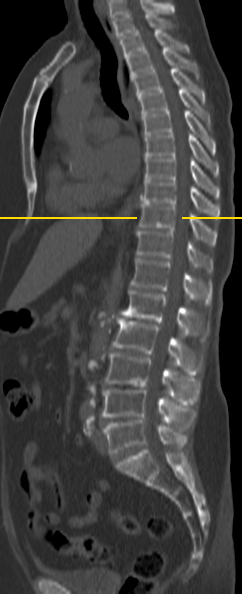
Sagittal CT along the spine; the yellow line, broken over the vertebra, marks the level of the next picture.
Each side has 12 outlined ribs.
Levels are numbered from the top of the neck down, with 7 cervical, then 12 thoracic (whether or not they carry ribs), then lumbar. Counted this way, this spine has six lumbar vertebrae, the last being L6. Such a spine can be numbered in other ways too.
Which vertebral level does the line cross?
The line crosses the T11 vertebral body.
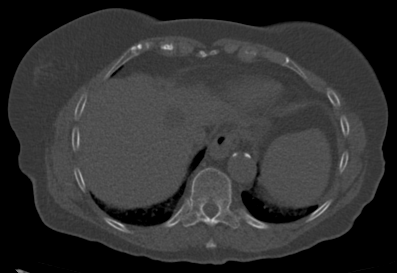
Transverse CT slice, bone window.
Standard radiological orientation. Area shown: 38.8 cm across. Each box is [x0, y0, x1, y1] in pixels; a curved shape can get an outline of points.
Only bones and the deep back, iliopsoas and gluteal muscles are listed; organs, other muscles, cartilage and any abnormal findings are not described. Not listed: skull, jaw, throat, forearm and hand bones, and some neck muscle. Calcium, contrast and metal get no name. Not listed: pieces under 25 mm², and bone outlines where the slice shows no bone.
Part of T10: [207, 239, 215, 247]. The T11 vertebra is at [182, 168, 239, 228]. The left rib 6 is at [283, 57, 306, 77]. Left rib 7: [328, 91, 339, 107]. The left rib 8 is at [340, 117, 349, 136]. Left rib 9 at [339, 152, 347, 173]. The left rib 10 is at [305, 202, 329, 222]. The left rib 11 is at [239, 211, 268, 228]. Right rib 6 at [103, 46, 136, 79]. The right rib 7 is at [74, 94, 85, 119]. Right rib 8: [73, 128, 78, 151]. Right rib 9 at [74, 169, 84, 191]. Right rib 10 at [105, 219, 133, 233]. The right rib 11 is at [164, 200, 188, 226]. Sternum at [200, 51, 215, 56]. The left paraspinal muscles are at [216, 228, 272, 248]. The right paraspinal muscles are at [148, 225, 206, 247].